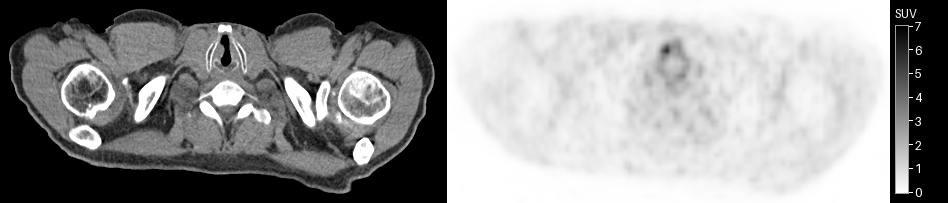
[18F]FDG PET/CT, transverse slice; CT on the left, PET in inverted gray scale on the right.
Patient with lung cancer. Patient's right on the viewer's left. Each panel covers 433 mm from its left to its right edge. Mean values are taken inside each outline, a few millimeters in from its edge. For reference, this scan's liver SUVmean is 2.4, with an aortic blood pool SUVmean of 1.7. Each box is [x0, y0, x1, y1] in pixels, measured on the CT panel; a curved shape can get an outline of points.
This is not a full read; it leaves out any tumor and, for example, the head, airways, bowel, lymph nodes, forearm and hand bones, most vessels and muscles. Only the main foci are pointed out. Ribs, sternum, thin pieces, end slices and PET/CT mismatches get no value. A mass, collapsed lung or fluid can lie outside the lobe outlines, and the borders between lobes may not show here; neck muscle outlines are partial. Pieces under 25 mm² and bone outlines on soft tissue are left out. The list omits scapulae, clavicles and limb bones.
The slice passes through the lower neck.
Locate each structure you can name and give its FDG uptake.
Anatomy and uptake:
Left deep back muscles (part): [234, 119, 267, 151]; SUVmean about 1.1
Right deep back muscles (part): [188, 118, 219, 148]; SUVmean about 0.9
Vertebrae (parts of two levels): [199, 81, 244, 104] and [200, 102, 222, 123] and [205, 102, 212, 108] and [240, 104, 270, 123] and [234, 110, 250, 121]; SUVmean about 1.7
A focus of increased uptake lies in the lower neck, near the midline, in front of the spine, at [214, 44, 224, 57]; peak SUV 5.7 in this picture.